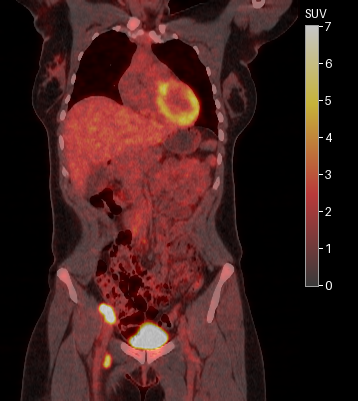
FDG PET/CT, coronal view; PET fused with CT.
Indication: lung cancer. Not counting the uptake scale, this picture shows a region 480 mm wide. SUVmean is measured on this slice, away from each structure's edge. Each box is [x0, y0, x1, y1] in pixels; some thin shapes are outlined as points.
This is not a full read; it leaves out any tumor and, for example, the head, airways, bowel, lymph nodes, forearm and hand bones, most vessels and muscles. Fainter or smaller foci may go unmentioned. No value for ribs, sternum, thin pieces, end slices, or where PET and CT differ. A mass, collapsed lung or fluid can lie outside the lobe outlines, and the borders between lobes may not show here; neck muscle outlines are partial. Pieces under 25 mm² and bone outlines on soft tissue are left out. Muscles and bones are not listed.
The plane lies in the front part of the trunk.
Outlined structures:
Bladder: [132, 326, 166, 348]; peak above the display maximum of SUV 7
Gallbladder: [84, 161, 107, 196]; mean SUV 1.3, below the liver
Liver: [63, 96, 172, 198]; mean SUV 2.5
Lower lobe of the left lung: [202, 124, 217, 134]
Lower lobe of the right lung: [68, 103, 72, 108]
Middle lobe of the right lung: [70, 67, 126, 104]; mean SUV 0.6, well below the liver
Upper lobe of the left lung: outline 174,39 190,47 204,67 210,84 217,123 196,125 200,113 200,103 192,88 181,80 172,68 160,61 152,48 152,45 162,45; mean SUV 0.6, well below the liver
Upper lobe of the right lung: [79, 30, 135, 68]; mean SUV 0.5, well below the liver
Pancreas: [120, 150, 158, 188]; mean SUV 1.9, below the liver
Stomach with its contents: [162, 129, 200, 153] and [115, 169, 120, 175] and [157, 150, 160, 153]; mean SUV 1.1, below the liver
Heart muscle: outline 170,79 187,84 198,101 198,115 189,125 184,124 190,121 194,113 194,103 190,94 181,85 171,85 162,96 163,111 175,123 167,123 159,119 159,116 155,113 155,84 169,81; mean SUV 3.7, above the liver
Right atrium: [118, 67, 142, 108]; mean SUV 1.6, below the liver
Left ventricle: [163, 86, 193, 121]; mean SUV 2.9, above the liver
Right ventricle: [138, 84, 158, 117]; mean SUV 2.0, below the liver
Aorta: [131, 49, 148, 81] and [138, 206, 146, 231]; mean SUV 2.1, below the liver
Left external iliac or femoral artery: [180, 315, 184, 323]
Right external iliac or femoral artery: [103, 315, 109, 327]
Left external iliac or femoral vein: [177, 322, 184, 340]
Left femoral vein: [185, 343, 187, 349]
Right external iliac or femoral vein: [100, 322, 111, 351]
Right ventricular outflow tract where it becomes the main pulmonary artery: [152, 62, 170, 81]; mean SUV 1.9, below the liver
There is increased uptake outside the named organs at [103, 356, 109, 366] (SUV up to 6.2 here). Uptake is also increased at [99, 304, 115, 323] (peak above the display maximum of SUV 7).